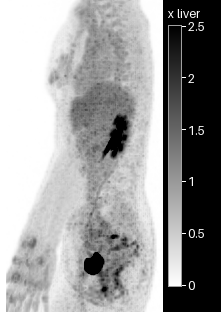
FDG PET of the trunk, maximum intensity projection, lateral view, front of the body on the left, from the shoulders to the upper thighs; darker means more uptake.
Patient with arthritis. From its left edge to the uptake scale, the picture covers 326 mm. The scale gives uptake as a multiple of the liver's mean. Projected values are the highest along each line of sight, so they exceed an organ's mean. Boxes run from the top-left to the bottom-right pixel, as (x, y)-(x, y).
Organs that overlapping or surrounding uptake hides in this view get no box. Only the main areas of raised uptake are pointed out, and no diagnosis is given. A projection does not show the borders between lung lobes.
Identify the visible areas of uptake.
From top to bottom:
- Liver: (68, 75)-(139, 141); projected value about 1.3 x the liver's mean
- Urinary bladder: (79, 250)-(105, 277); peak above 2.5 times the liver's mean, the top of the scale
- Kidney region: (103, 106)-(133, 165); peak above 2.5 times the liver's mean, the top of the scale
Further areas of uptake project over the abdomen or pelvis at (100, 285)-(108, 292) and (109, 234)-(118, 239); highest among them: peak above 2.5 times the liver's mean, the top of the scale.